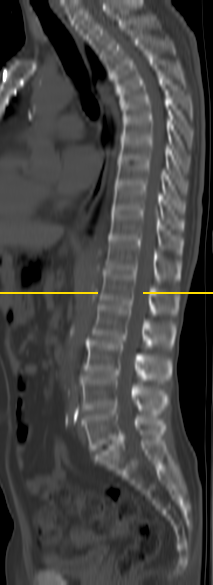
Sagittal CT along the spine; the yellow line, broken over the vertebra, marks the level of the next picture.
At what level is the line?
The line runs through the body of L1.
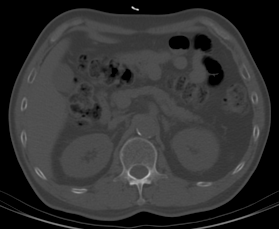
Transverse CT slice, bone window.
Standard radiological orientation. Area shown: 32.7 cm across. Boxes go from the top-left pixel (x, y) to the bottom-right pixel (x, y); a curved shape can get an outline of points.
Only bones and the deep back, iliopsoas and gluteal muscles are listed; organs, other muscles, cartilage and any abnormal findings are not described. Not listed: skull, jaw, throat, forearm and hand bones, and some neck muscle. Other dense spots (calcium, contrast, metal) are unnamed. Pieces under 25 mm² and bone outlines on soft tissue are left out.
| Structure | Location |
|---|---|
| L1 vertebra | (117, 138) to (165, 202) |
| left 8th rib | (241, 72) to (249, 79) |
| left 9th rib | (251, 93) to (257, 103) |
| left 10th rib | (253, 126) to (258, 139) |
| left 11th rib | (233, 162) to (244, 173) |
| left 12th rib | (197, 182) to (211, 186) |
| right 8th rib | (28, 70) to (35, 82) |
| right 9th rib | (21, 97) to (26, 110) |
| right 10th rib | (21, 131) to (25, 145) |
| right 11th rib | (34, 167) to (45, 179) |
| right 12th rib | (71, 189) to (86, 193) |
| left deep back muscles | (145, 180) to (205, 204) |
| right deep back muscles | (77, 184) to (135, 206) |
| right psoas | (113, 161) to (117, 169) |